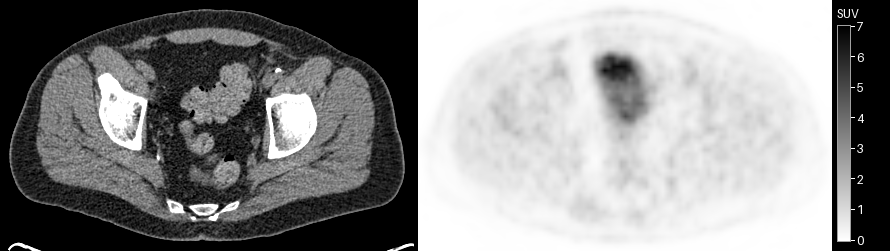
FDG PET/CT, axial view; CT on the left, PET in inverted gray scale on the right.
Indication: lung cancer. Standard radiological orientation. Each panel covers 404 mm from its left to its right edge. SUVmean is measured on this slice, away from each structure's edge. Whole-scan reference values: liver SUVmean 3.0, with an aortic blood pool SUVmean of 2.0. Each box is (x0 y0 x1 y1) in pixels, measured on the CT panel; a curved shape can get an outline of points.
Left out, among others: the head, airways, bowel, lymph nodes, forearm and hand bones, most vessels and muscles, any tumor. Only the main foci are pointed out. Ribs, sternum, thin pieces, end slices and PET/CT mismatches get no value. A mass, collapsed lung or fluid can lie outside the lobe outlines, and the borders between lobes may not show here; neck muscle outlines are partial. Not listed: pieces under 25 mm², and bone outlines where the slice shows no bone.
Pelvis.
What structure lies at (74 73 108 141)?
Right gluteus minimus, SUVmean about 1.4.
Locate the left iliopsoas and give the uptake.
At (275 61 325 90); SUVmean about 0.8.
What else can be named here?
Left gluteus minimus: outline 335,86 339,86 336,125 316,150 303,153 317,132 321,109; SUVmean about 1.0
Right external iliac artery: (135 60 145 70)
Right ilium and acetabulum: (98 74 147 150); SUVmean about 0.9
Sacrum: (189 202 237 219) and (168 200 183 212)
Right external iliac vein: (143 65 154 81)
Right gluteus maximus: outline 43,133 66,148 80,149 139,177 159,196 167,212 154,215 105,190 55,178 41,156 40,137; SUVmean about 0.7
Right iliopsoas: (95 50 145 93); SUVmean about 0.9
Left gluteus maximus: (240 151 367 216); SUVmean about 0.7
Left external iliac or femoral artery: (275 68 283 78)
Left gluteus medius: (323 86 370 158); SUVmean about 0.8
Left ilium and acetabulum: (266 93 316 158); SUVmean about 0.9
Left external iliac or femoral vein: (263 73 276 87)
Right gluteus medius: (40 74 82 148); SUVmean about 0.8
Further areas of uptake in the abdomen or pelvis: (182 56 215 81); peak SUV 6.6 in this picture.